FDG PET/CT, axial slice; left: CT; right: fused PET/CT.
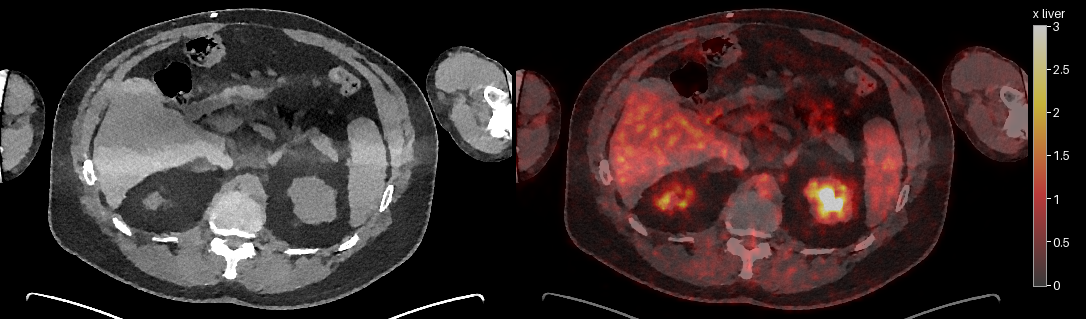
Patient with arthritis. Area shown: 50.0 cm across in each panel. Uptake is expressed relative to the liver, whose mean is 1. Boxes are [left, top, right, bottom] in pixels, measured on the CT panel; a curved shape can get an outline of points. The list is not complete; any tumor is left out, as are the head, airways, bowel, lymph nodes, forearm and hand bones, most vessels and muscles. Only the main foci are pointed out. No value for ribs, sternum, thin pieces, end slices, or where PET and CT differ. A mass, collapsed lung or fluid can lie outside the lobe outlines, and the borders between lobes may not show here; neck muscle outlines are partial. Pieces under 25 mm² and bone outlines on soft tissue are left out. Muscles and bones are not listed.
Abdominal level.
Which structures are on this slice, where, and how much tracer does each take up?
Anatomy and uptake:
Left adrenal: [267, 145, 286, 164]
Right adrenal: [196, 164, 214, 170]
Left kidney: [288, 176, 338, 223]; about 2.5 x liver
Right kidney: [141, 187, 171, 210]
Liver: [93, 78, 220, 206]; here 0.9 times the whole liver's mean
Pancreas: outline 293,127 297,127 301,133 315,128 326,135 337,153 335,158 319,151 309,137 296,141 288,134 and [218, 107, 264, 121]; about 0.3 x liver
Spleen: [348, 119, 386, 224]; about 0.8 x liver
Stomach with its contents: [224, 85, 263, 100]
Aorta: [238, 173, 260, 192]; about 0.9 x liver
IVC: [206, 147, 232, 169]; about 0.8 x liver
Portal or splenic vein: [216, 116, 243, 131] and [249, 121, 274, 138]; about 0.5 x liver
Increased uptake in or close to the left kidney lies at [299, 186, 328, 214]; peak above the display maximum of 3 x liver.